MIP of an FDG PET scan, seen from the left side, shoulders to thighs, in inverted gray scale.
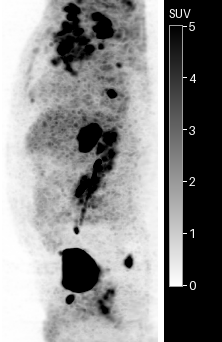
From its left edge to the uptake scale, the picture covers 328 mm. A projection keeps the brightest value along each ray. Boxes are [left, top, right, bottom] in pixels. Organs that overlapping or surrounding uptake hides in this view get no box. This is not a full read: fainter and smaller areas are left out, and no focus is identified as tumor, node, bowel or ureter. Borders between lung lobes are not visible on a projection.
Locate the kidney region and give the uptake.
At [63, 124, 121, 210]; peak above SUV 5, the top of the scale.
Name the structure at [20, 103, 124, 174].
Liver, projected value about SUV 2.4.
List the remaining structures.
Urinary bladder: [52, 248, 100, 296]; peak above SUV 5, the top of the scale
A focus of increased uptake lies at the level of the pelvis, at [64, 293, 74, 304]; peak above SUV 5, the top of the scale. Increased uptake at the levels from the lower neck down to the chest covers [49, 0, 123, 77] (peak above SUV 5, the top of the scale). A focus of increased uptake lies at the level of the chest, at [105, 88, 124, 98]; peak above SUV 5, the top of the scale. There is a focus of increased uptake at the level of the pelvis (peak above SUV 5, the top of the scale), at [123, 256, 132, 269]. Focal uptake at the level of the lower neck, at [116, 0, 136, 21]: peak above SUV 5, the top of the scale. A focus of increased uptake lies at the level of the chest, at [119, 22, 138, 42]; peak SUV 3.4 in this picture.
Further increased uptake at [97, 299, 109, 315] and [101, 289, 114, 300] (brightest of these: peak above SUV 5, the top of the scale) lies outside the named organs, though on this projection it may overlap them. There is also increased uptake at [75, 122, 100, 153], [84, 251, 99, 269], [88, 174, 94, 192] and [73, 226, 78, 234] on this projection (brightest of these: peak above SUV 5, the top of the scale).